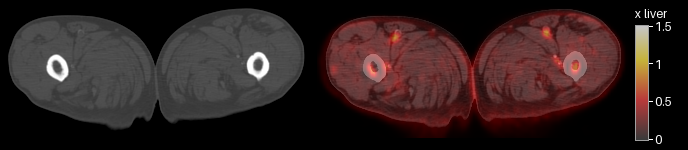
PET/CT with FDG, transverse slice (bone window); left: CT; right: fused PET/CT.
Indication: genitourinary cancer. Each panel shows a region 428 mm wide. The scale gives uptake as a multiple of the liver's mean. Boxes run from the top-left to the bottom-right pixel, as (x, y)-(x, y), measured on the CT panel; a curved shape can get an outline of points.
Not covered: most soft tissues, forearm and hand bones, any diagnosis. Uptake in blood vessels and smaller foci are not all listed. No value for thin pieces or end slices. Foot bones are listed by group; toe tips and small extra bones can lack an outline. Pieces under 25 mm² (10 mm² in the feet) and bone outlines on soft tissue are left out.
Thighs.
Anatomy and uptake:
- Left femur: (246, 51)-(269, 80); mean uptake 0.3 times the liver's
- Right femur: (46, 53)-(68, 82); mean uptake 0.3 times the liver's